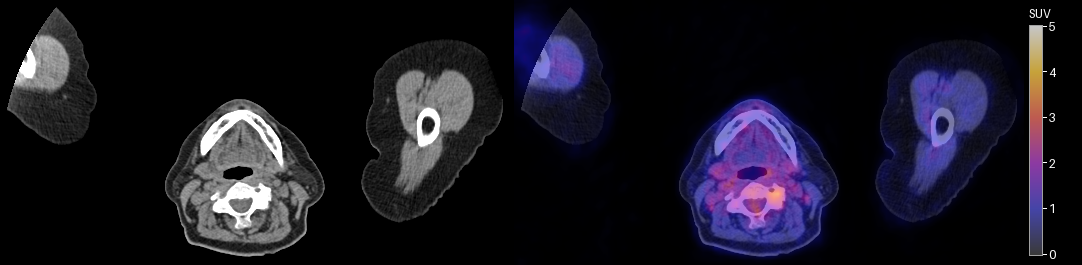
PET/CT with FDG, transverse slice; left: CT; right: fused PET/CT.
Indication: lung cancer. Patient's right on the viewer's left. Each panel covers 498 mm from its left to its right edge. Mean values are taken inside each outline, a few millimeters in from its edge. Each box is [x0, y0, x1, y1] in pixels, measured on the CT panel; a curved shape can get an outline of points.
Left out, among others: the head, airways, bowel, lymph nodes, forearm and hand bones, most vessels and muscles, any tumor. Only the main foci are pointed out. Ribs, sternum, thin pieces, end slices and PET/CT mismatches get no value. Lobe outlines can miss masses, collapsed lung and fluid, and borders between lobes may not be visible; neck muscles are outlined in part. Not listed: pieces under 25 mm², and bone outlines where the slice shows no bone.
Level of the middle cervical spine.
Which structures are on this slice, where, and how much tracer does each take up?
[{"structure": "left humerus", "location": "[416, 108, 439, 147]", "uptake": "SUVmean 0.6"}, {"structure": "right humerus", "location": "[20, 52, 36, 78]"}, {"structure": "cervical vertebra", "location": "[211, 182, 270, 227]", "uptake": "SUVmean 2.3"}]